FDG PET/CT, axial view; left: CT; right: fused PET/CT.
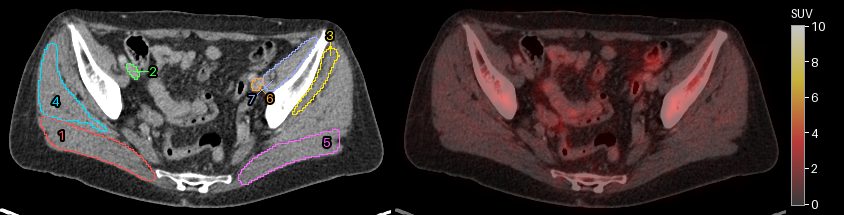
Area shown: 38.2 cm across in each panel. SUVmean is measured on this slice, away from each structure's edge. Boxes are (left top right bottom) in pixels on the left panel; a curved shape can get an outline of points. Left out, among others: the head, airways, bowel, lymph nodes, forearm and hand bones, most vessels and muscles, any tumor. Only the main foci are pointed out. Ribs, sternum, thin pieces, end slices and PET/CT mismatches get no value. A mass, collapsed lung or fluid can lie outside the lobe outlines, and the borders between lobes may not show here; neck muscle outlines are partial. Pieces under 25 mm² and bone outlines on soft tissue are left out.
Pelvis.
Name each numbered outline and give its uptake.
1: right gluteus maximus, SUVmean about 0.7
2: right external iliac vein
3: left gluteus minimus, SUVmean about 0.8
4: right gluteus medius, SUVmean about 0.9
5: left gluteus maximus, SUVmean about 0.6
6: left external iliac vein
7: left iliopsoas, SUVmean about 0.8
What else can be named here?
Left external iliac artery: (249 72 257 79)
Right external iliac artery: (118 54 125 63)
Left gluteus medius: (280 57 350 137); SUVmean about 0.9
Right gluteus minimus: outline 61,37 68,38 77,74 99,111 84,102 67,82 60,60; SUVmean about 0.8
Right iliopsoas: outline 81,29 105,46 122,64 125,69 122,83 115,82 95,62 81,36; SUVmean about 0.8
Left ilium: outline 323,31 330,32 331,37 323,46 310,85 282,122 271,127 266,117 269,97 300,70; SUVmean about 2.3
Right ilium: outline 67,24 73,24 94,63 117,84 120,97 117,117 104,113 87,90; SUVmean about 1.9
Sacrum: (157 169 230 191); SUVmean about 1.4